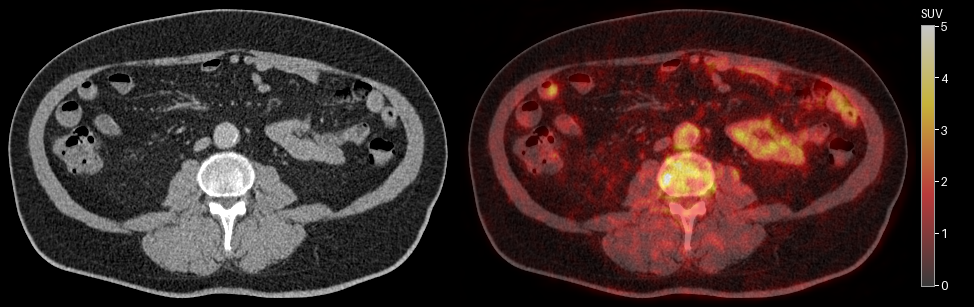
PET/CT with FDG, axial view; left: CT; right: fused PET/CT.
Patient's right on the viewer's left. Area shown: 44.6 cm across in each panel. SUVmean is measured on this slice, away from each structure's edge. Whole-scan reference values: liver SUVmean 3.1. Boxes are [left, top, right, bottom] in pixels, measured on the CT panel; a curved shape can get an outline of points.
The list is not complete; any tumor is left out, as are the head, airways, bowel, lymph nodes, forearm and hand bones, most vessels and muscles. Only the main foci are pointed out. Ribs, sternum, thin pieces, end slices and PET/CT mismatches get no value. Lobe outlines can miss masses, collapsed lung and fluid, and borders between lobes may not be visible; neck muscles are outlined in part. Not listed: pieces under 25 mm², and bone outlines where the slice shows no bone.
The slice passes through the abdomen.
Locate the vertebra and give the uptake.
At [197, 152, 255, 196] and outline 240,203 244,204 245,211 242,214 239,212 233,218 228,249 225,248 226,233 222,218 218,212 211,211 209,206 216,204 228,210; mean SUV 3.0.
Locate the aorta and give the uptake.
At [213, 123, 239, 148]; mean SUV 2.5, below the liver.
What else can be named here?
Right psoas muscle: [166, 163, 196, 206]; mean SUV 1.3
Left paraspinal muscles: [236, 213, 299, 268]; mean SUV 0.9
IVC: [194, 138, 210, 149]
Left psoas muscle: [257, 166, 292, 205]; mean SUV 1.4
Right paraspinal muscles: [146, 217, 222, 271]; mean SUV 1.0